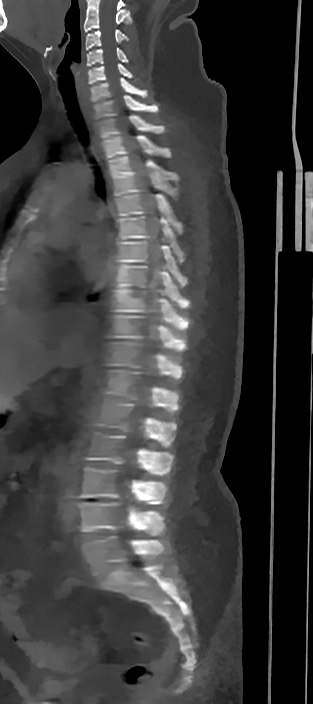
CT, curved sagittal reformat along the spine, bone window.
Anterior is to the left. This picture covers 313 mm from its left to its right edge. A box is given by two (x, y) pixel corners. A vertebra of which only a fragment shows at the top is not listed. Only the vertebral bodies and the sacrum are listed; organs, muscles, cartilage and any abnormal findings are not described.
Vertebral bodies, top to bottom:
- C2: (84, 0)-(99, 29) (cut by the top edge)
- C3: (86, 30)-(101, 43)
- C4: (87, 48)-(102, 61)
- C5: (89, 66)-(104, 79)
- C6: (92, 82)-(108, 96)
- C7: (97, 100)-(115, 113)
- T1: (100, 116)-(118, 135)
- T2: (105, 136)-(124, 155)
- T3: (110, 156)-(128, 171)
- T4: (114, 173)-(134, 193)
- T5: (117, 194)-(141, 213)
- T6: (120, 216)-(144, 237)
- T7: (118, 240)-(147, 259)
- T8: (117, 264)-(146, 285)
- T9: (116, 288)-(144, 309)
- T10: (112, 313)-(143, 335)
- T11: (111, 342)-(141, 365)
- T12: (107, 368)-(137, 395)
- L1: (98, 398)-(131, 426)
- L2: (89, 432)-(124, 461)
- L3: (83, 468)-(116, 497)
- L4: (81, 502)-(115, 529)
- L5: (84, 534)-(122, 571)
- Sacrum and coccyx: (99, 564)-(195, 693)